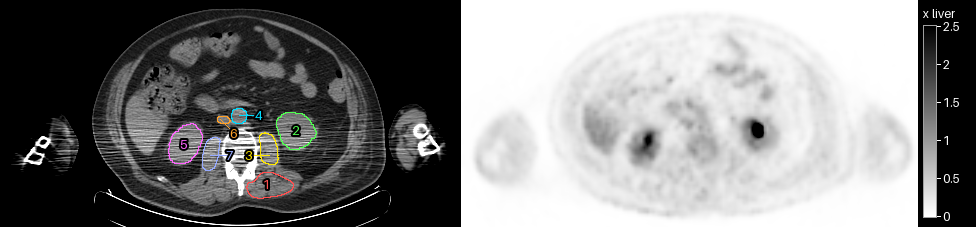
FDG PET/CT, axial view; CT on the left, PET in inverted gray scale on the right.
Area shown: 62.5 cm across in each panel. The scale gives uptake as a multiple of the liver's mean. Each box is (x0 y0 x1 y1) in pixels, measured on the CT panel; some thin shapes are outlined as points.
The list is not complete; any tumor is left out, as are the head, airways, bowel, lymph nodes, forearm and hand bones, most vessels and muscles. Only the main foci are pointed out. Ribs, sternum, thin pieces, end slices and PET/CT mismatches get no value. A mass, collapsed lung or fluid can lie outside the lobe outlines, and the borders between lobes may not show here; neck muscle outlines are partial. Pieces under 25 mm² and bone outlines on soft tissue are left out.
Abdomen.
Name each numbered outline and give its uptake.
1: left paraspinal muscles, about 0.3 x liver
2: left kidney, about 1.7 x liver
3: left psoas muscle, about 0.4 x liver
4: aorta, about 0.7 x liver
5: right kidney, about 1.4 x liver
6: IVC
7: right psoas muscle, about 0.4 x liver
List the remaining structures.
Liver: (125 99 163 154); here 0.8 times the whole liver's mean
Right paraspinal muscles: (183 175 235 202); about 0.4 x liver
Vertebrae (parts of two levels): (222 129 257 178) and outline 233,170 239,178 246,170 249,173 250,177 242,180 243,187 241,194 239,194 237,181 234,178 230,178 230,174; about 0.8 x liver
Right rib: (158 177 165 180)
On PET there is increased uptake at (290 122 302 137), in or next to the left kidney (peak above the display maximum of 2.5 x liver). On PET there is increased uptake at (183 134 190 147), in or next to the right kidney (peak above the display maximum of 2.5 x liver).